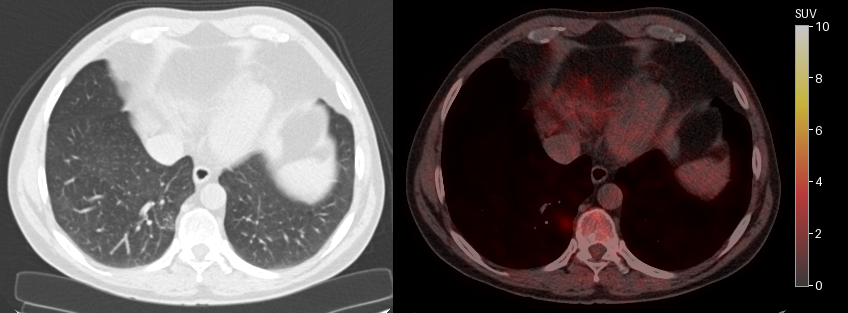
[18F]FDG PET/CT, axial view (lung window); left: CT; right: fused PET/CT.
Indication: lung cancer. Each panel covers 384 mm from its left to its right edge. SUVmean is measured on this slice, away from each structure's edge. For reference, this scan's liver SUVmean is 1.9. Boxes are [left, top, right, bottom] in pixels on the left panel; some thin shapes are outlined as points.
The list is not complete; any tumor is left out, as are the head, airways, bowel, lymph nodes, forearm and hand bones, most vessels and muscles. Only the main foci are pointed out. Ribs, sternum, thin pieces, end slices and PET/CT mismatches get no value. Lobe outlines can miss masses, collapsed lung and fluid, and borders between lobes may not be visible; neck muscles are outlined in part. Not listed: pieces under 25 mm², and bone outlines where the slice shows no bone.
Level of the lung bases and upper abdomen.
Lower lobe of the left lung, [218, 100, 354, 270], mean SUV 0.4, well below the liver. The lower lobe of the right lung is at [46, 109, 194, 268], mean SUV 0.4, well below the liver. Middle lobe of the right lung [49, 60, 128, 127]: mean SUV 0.2, well below the liver. Spleen, [281, 158, 328, 193], mean SUV 1.4, below the liver. Stomach with its contents: [274, 144, 279, 153]. Heart muscle, [210, 84, 274, 159], mean SUV 1.2, below the liver. Right atrium: [172, 121, 183, 134]. Right ventricle, [187, 74, 254, 122], mean SUV 0.8, below the liver. The aorta is at [200, 183, 225, 208], mean SUV 1.2, below the liver. IVC, [146, 134, 183, 163], mean SUV 1.1, below the liver. Left paraspinal muscles, [204, 268, 259, 291], mean SUV 1.0. Right paraspinal muscles, [146, 266, 194, 290], mean SUV 1.1. The vertebrae (parts of two levels) are at [180, 209, 229, 273] and [186, 258, 211, 273], mean SUV 2.0. The right ribs are at [44, 80, 63, 120] and [38, 168, 46, 202] and outline 55,232 62,235 82,255 87,265 97,271 108,272 109,274 93,270 75,259 61,245 and outline 176,239 179,243 179,249 170,261 162,267 148,270 149,266 160,260 169,251. Left ribs: [337, 83, 351, 108] and [355, 148, 362, 177] and [321, 215, 353, 256] and outline 223,241 247,264 276,276 257,276 231,264 221,251.